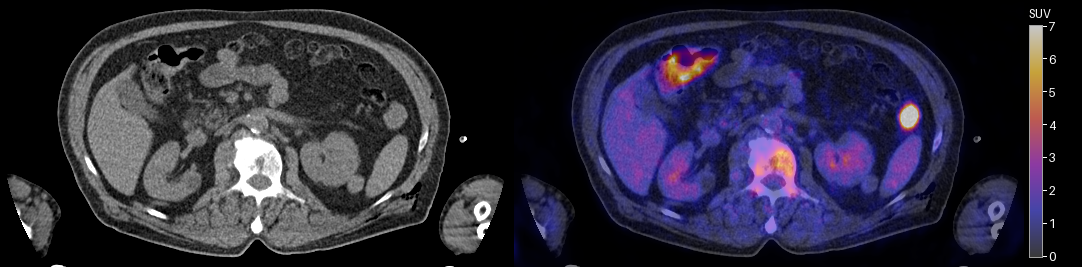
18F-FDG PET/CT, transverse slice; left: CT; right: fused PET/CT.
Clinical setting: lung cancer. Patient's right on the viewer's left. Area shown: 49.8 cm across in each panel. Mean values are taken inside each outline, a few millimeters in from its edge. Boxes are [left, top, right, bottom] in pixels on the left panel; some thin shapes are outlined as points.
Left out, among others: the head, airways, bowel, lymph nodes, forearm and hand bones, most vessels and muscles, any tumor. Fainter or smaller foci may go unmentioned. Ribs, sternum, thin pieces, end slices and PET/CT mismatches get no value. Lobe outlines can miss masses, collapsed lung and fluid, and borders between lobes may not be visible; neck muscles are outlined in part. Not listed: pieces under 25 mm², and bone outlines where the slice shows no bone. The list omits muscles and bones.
Abdominal level.
[{"structure": "gallbladder", "location": "[115, 77, 153, 118]", "uptake": "SUVmean 1.2"}, {"structure": "left kidney", "location": "[300, 131, 359, 185]", "uptake": "SUVmean 2.2"}, {"structure": "right kidney", "location": "[143, 142, 200, 199]", "uptake": "SUVmean 2.1"}, {"structure": "liver", "location": "[87, 65, 151, 195]", "uptake": "SUVmean 1.9"}, {"structure": "pancreas", "location": "[201, 103, 231, 128]", "uptake": "SUVmean 1.2"}, {"structure": "spleen", "location": "[366, 136, 407, 196]", "uptake": "SUVmean 2.1"}, {"structure": "aorta", "location": "[246, 111, 267, 132]", "uptake": "SUVmean 1.6"}, {"structure": "inferior vena cava", "location": "[217, 125, 227, 133]"}]
There is increased uptake outside the named organs at [386, 104, 404, 129] (peak above SUV 7, the top of the scale). Uptake is also increased at [151, 53, 198, 84] (peak above SUV 7, the top of the scale).